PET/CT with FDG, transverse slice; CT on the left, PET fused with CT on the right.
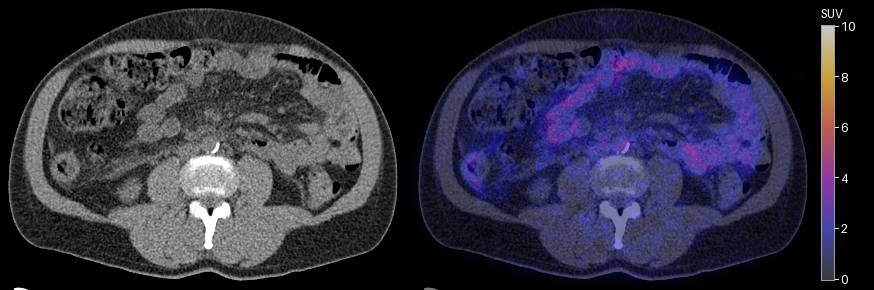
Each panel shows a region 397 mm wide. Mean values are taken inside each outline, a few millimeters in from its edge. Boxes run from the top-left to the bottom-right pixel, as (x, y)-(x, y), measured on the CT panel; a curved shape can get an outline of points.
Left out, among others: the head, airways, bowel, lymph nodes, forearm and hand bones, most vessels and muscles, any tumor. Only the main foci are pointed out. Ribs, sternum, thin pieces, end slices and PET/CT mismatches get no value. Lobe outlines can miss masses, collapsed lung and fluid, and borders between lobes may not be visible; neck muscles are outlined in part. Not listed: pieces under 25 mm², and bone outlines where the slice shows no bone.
Abdomen.
Structures:
Right kidney: (129, 183)-(138, 191)
Aorta: (202, 135)-(218, 151); SUVmean about 2.7
Inferior vena cava: (179, 143)-(199, 154)
Left deep back muscles: (217, 212)-(279, 262); SUVmean about 0.8
Right deep back muscles: (134, 215)-(202, 262); SUVmean about 0.8
Left psoas: (239, 157)-(270, 203); SUVmean about 1.0
Right psoas: (148, 158)-(179, 203); SUVmean about 1.1
Vertebrae (parts of two levels): (190, 155)-(230, 170) and (190, 201)-(198, 213) and (222, 203)-(230, 214) and outline (197, 206) (204, 209) (208, 217) (212, 217) (214, 209) (220, 206) (225, 212) (224, 217) (216, 218) (210, 237) (212, 245) (209, 248) (205, 247) (205, 223) (201, 217) (194, 214)